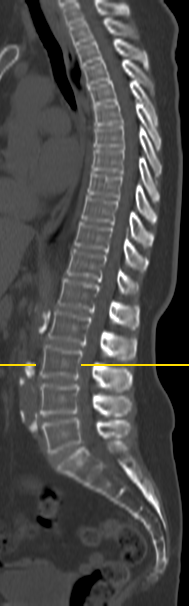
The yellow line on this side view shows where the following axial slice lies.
The slice is at L3.
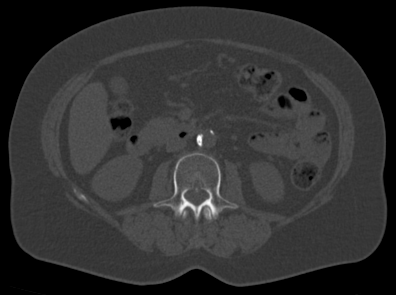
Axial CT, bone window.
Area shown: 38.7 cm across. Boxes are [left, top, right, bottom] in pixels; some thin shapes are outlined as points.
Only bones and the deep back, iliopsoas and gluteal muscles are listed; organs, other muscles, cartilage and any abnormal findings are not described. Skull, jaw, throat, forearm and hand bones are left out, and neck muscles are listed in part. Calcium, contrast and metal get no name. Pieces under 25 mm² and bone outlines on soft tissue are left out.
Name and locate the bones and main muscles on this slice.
Part of L2 at [203, 208, 210, 218]. L3 vertebra: [154, 152, 238, 219]. Right 12th rib at [76, 192, 85, 199]. Left deep back muscles: [203, 211, 267, 255]. The right deep back muscles are at [125, 211, 192, 253]. The left psoas is at [225, 163, 242, 199]. Right psoas: [151, 163, 167, 198].